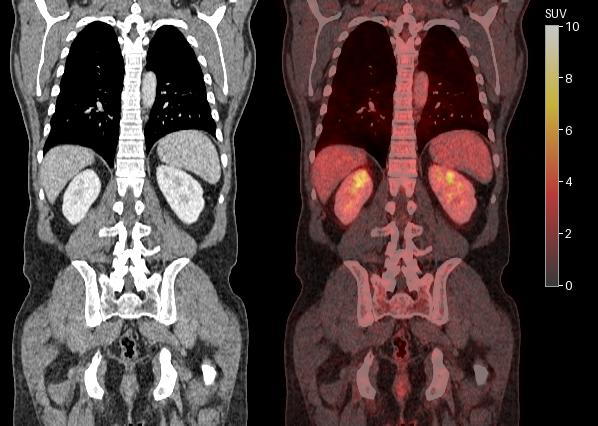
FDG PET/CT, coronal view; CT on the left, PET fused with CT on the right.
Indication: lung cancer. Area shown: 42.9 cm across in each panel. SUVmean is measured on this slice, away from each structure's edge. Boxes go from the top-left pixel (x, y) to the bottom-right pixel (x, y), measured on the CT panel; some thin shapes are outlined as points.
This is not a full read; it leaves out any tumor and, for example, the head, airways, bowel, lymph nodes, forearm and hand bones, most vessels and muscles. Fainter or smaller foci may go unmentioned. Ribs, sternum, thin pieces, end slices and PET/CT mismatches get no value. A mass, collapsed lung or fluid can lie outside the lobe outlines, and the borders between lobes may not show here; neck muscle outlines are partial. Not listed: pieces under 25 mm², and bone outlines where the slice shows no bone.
The plane lies in the back part of the trunk.
Anatomy and uptake:
Left kidney: (156, 165) to (203, 222); SUVmean about 3.6
Right kidney: (62, 169) to (99, 222); SUVmean about 3.9
Liver: (40, 145) to (93, 202); SUVmean about 2.9
Left lower lobe: (145, 66) to (214, 151); SUVmean about 1.2
Right lower lobe: (43, 75) to (122, 166); SUVmean about 1.0
Left upper lobe: (147, 26) to (203, 82); SUVmean about 0.8
Right upper lobe: (60, 23) to (123, 87); SUVmean about 0.7
Spleen: (157, 131) to (219, 183); SUVmean about 2.6
Aorta: (142, 73) to (156, 106); SUVmean about 2.4
Left deep back muscles: (140, 0) to (157, 18); SUVmean about 1.3
Right deep back muscles: (110, 0) to (130, 18) and (100, 251) to (107, 260); SUVmean about 1.2
Left gluteus maximus: (216, 327) to (238, 391) and (198, 409) to (219, 425); SUVmean about 0.7
Right gluteus maximus: (23, 306) to (66, 425); SUVmean about 0.6
Left gluteus medius: (176, 265) to (230, 346); SUVmean about 0.7
Right gluteus medius: (49, 265) to (83, 329); SUVmean about 0.7
Left psoas: (145, 184) to (158, 213); SUVmean about 0.9
Right psoas: (103, 180) to (114, 204); SUVmean about 1.0
Left ilium: (159, 257) to (188, 324); SUVmean about 1.7
Left hip bone: (154, 349) to (175, 399); SUVmean about 1.4
Right ilium: (73, 261) to (102, 326); SUVmean about 1.8
Right hip bone: (84, 353) to (102, 397); SUVmean about 1.3
Sacrum: (100, 274) to (160, 320); SUVmean about 2.0
Left femur: (202, 364) to (214, 384)
Left scapula: outline (222, 6) (224, 6) (224, 10) (221, 20) (216, 26) (216, 33) (224, 64) (226, 93) (223, 91) (224, 75) (217, 39) (211, 26) (198, 16) (198, 13) (211, 15) (215, 9); SUVmean about 1.2
Right scapula: outline (35, 0) (44, 0) (45, 8) (51, 17) (59, 17) (67, 13) (66, 18) (57, 20) (49, 26) (45, 36) (42, 65) (38, 73) (39, 95) (37, 95) (37, 73) (46, 31) (46, 21); SUVmean about 1.0
Vertebrae (parts of 17 levels): (131, 4) to (139, 12) and (125, 15) to (142, 23) and (117, 21) to (130, 33) and (136, 21) to (151, 35) and (122, 34) to (142, 53) and (125, 54) to (141, 68) and (124, 69) to (141, 82) and (122, 83) to (139, 95) and (122, 96) to (139, 108) and (120, 111) to (141, 123) and (119, 124) to (142, 138) and (117, 141) to (142, 157) and (117, 160) to (144, 175) and (117, 178) to (142, 194) and (112, 201) to (122, 213) and (135, 201) to (144, 213) and outline (118, 221) (121, 221) (127, 233) (121, 252) (117, 232) (116, 234) (98, 234) (100, 229) (114, 227) and (131, 221) to (150, 250) and outline (139, 240) (142, 247) (150, 251) (149, 254) (140, 253) (138, 267) (133, 264) (131, 257) (128, 256) (124, 264) (118, 269) (118, 255) (114, 252) (115, 244) (117, 242) (120, 255) (126, 250) (131, 250) (135, 253) and (155, 246) to (158, 250) and (112, 259) to (147, 279); SUVmean about 2.6
Right ribs: (77, 17) to (115, 25) and (67, 32) to (75, 40) and (118, 36) to (122, 44) and (61, 49) to (67, 57) and (57, 66) to (62, 76) and (51, 86) to (58, 95) and (49, 105) to (55, 113) and (44, 124) to (50, 134) and (37, 150) to (42, 160) and (39, 188) to (42, 198)
Left ribs: (151, 19) to (185, 29) and (143, 36) to (147, 44) and (187, 36) to (195, 46) and (198, 56) to (205, 67) and (204, 75) to (210, 83) and (206, 92) to (213, 102) and (211, 111) to (217, 119) and (215, 129) to (221, 140) and (222, 154) to (225, 164) and (219, 195) to (222, 202)
On PET there is increased uptake at (164, 169) to (169, 179), (173, 171) to (182, 185) and (175, 193) to (183, 200), in or next to the left kidney (highest among them: peak SUV 7.5 in this picture). Increased uptake in or close to the right kidney lies at (77, 169) to (95, 194); peak SUV 6.9 in this picture.